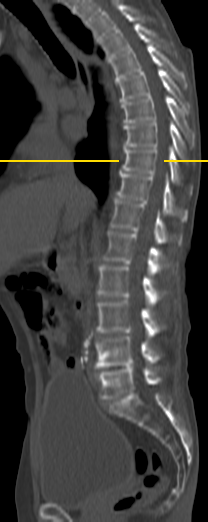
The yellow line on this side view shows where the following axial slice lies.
The line runs through the body of T10.
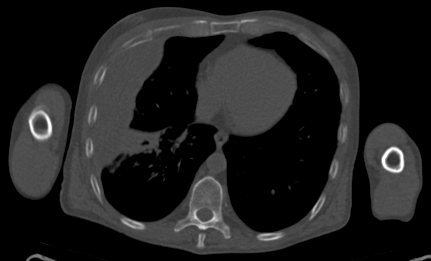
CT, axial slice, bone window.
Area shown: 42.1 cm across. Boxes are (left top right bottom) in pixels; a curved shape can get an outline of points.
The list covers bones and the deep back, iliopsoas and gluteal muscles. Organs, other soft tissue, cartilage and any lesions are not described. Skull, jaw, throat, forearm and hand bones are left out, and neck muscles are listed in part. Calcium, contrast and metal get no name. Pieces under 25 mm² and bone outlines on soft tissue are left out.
The part of T9 is at (198 233 205 246). The T10 vertebra is at (175 176 229 238). Left 5th rib at (311 46 328 56). Left 6th rib at (341 84 348 103). Left 7th rib: (338 125 346 141). Left 8th rib: (330 160 337 178). Left 9th rib at (309 196 325 220). Left 10th rib: (256 233 281 240). The right 5th rib is at (124 36 145 47). Right 6th rib: (93 67 104 84). Right 7th rib at (89 105 95 123). Right 8th rib: (85 139 92 156). Right 9th rib at (90 174 101 203). Right 10th rib: (121 217 144 229). Sternum: (208 21 240 33). Left humerus at (381 146 404 173). The right humerus is at (28 106 52 140). Left deep back muscles at (207 231 249 247). Right deep back muscles at (159 227 197 243).